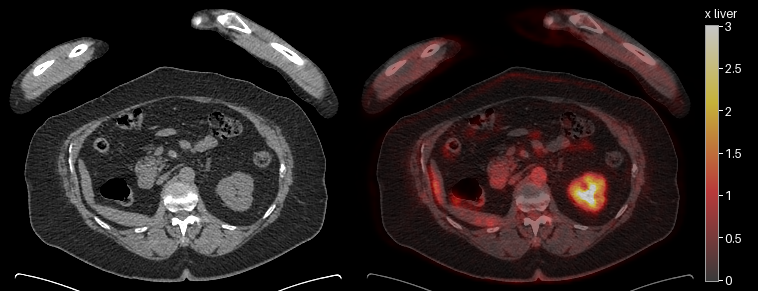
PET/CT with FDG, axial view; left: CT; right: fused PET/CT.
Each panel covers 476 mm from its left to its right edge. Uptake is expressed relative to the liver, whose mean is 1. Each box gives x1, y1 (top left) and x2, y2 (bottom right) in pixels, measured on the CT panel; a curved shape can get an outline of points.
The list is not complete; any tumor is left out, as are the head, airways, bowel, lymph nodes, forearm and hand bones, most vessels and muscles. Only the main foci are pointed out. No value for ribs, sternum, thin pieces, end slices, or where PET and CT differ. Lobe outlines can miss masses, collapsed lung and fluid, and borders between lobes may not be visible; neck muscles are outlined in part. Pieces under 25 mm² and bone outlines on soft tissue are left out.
The slice passes through the abdomen.
On this slice:
- Left adrenal gland: x1=205 y1=160 x2=209 y2=170
- Left kidney: x1=216 y1=172 x2=252 y2=211; mean uptake 2.4 times the liver's
- Liver: outline 81,163 90,176 93,200 96,204 113,207 123,212 145,215 146,222 140,226 124,226 98,214 84,199 81,186
- Pancreas: x1=136 y1=156 x2=163 y2=175; mean uptake 0.5 times the liver's
- Aorta: x1=177 y1=167 x2=194 y2=182; mean uptake 0.9 times the liver's
- Inferior vena cava: x1=157 y1=176 x2=164 y2=183
- Left deep back muscles: x1=188 y1=223 x2=240 y2=252; mean uptake 0.2 times the liver's
- Right deep back muscles: x1=127 y1=228 x2=179 y2=256; mean uptake 0.2 times the liver's
- Left psoas: x1=199 y1=204 x2=204 y2=211
- Right psoas: x1=158 y1=202 x2=164 y2=215
- Vertebra: x1=167 y1=194 x2=195 y2=211 and outline 192,215 199,218 200,221 198,224 195,221 192,223 188,222 183,234 180,225 177,223 173,224 172,219 176,218 183,222 187,217; mean uptake 0.4 times the liver's
- Right ribs: x1=69 y1=159 x2=71 y2=171 and x1=95 y1=217 x2=108 y2=228 and x1=136 y1=227 x2=146 y2=232
- Left ribs: x1=279 y1=165 x2=285 y2=177 and x1=263 y1=205 x2=274 y2=217 and x1=222 y1=225 x2=236 y2=229
On PET there is increased uptake at x1=223 y1=181 x2=245 y2=205, in or next to the left kidney (peak over 3 x liver, where the scale ends).